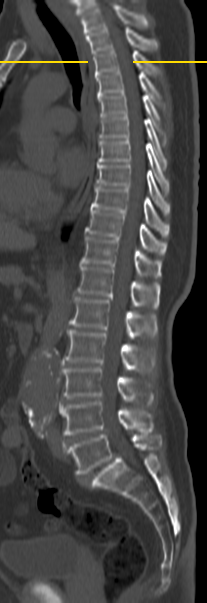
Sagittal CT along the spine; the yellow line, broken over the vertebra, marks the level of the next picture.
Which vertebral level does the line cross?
Level: T3.
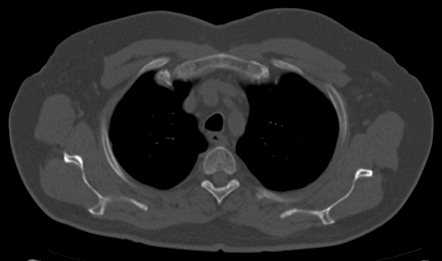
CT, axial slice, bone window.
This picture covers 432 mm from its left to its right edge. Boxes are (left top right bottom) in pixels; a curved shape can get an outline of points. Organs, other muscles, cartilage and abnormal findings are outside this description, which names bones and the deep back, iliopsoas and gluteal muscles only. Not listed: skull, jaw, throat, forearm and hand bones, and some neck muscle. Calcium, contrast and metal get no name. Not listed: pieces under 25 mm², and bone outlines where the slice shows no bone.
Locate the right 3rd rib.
Outline 102,123 109,142 110,152 121,172 132,184 125,181 108,161 107,154 103,149.
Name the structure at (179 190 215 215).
Right deep back muscles.
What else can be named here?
T3 vertebra: (204 147 235 173) and (202 180 238 203)
Left 2nd rib: (273 60 303 73)
Sternum: (189 52 249 73)
Left 1st rib: (262 67 268 76)
Right scapula: outline 64,153 81,157 87,182 102,196 122,195 146,208 143,210 128,201 115,199 106,206 102,215 92,213 90,209 98,203 98,197 83,180 80,169 75,164 65,162
Left deep back muscles: (225 191 258 216)
Left scapula: outline 359,168 371,170 372,175 357,179 351,192 329,210 332,222 324,223 317,216 306,213 282,217 284,212 294,208 322,210 328,207 350,190
Right 2nd rib: (137 59 167 75)
Left 3rd rib: outline 328,87 335,90 343,105 346,116 346,132 343,141 339,116 331,101
Left 4th rib: (256 188 285 201)